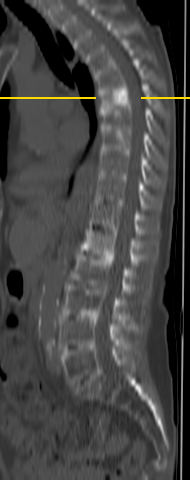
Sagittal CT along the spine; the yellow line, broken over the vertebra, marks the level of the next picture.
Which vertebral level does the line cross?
The line runs through the body of T7.
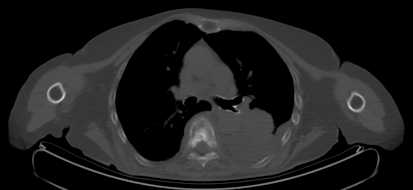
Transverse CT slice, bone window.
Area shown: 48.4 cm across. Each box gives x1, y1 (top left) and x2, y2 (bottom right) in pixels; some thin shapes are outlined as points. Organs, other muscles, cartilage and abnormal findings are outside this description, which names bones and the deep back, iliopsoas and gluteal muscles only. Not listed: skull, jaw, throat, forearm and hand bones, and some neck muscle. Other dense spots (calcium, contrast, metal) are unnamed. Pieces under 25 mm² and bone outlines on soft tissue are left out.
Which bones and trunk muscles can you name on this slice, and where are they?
T7 vertebra at x1=189 y1=118 x2=215 y2=146 and x1=187 y1=153 x2=217 y2=166. Left 3rd rib at x1=290 y1=70 x2=297 y2=82. Left 4th rib at x1=295 y1=94 x2=301 y2=108. Left 5th rib: x1=292 y1=113 x2=298 y2=125. The left 6th rib is at x1=281 y1=131 x2=290 y2=145. The left 7th rib is at x1=252 y1=157 x2=270 y2=167. Right 3rd rib at x1=117 y1=62 x2=126 y2=78. The right 4th rib is at x1=109 y1=92 x2=114 y2=104. Right 5th rib: x1=112 y1=113 x2=117 y2=124. The right 6th rib is at x1=119 y1=130 x2=126 y2=143. The right 7th rib is at x1=135 y1=155 x2=151 y2=166. Sternum at x1=198 y1=18 x2=221 y2=32. The left humerus is at x1=347 y1=92 x2=364 y2=111. The right humerus is at x1=47 y1=82 x2=65 y2=103. Left deep back muscles at x1=208 y1=161 x2=231 y2=171. The right deep back muscles are at x1=177 y1=160 x2=200 y2=172.